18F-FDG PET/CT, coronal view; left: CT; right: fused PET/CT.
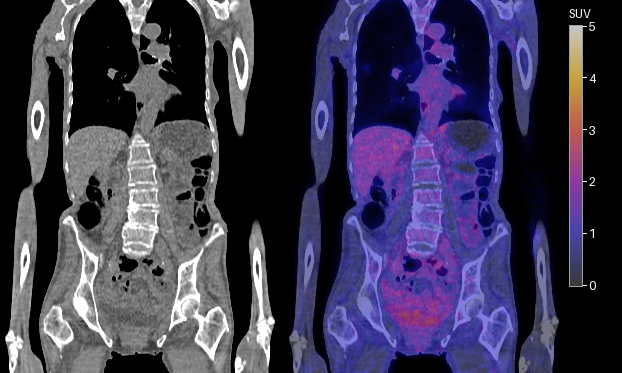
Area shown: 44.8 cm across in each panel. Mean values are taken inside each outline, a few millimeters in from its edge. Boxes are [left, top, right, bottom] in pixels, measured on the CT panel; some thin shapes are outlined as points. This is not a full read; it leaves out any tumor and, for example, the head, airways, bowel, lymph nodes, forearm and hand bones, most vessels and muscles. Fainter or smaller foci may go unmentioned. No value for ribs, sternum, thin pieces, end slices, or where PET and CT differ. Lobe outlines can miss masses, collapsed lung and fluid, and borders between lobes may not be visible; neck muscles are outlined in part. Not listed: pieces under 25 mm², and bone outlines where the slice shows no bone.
The plane lies in the middle of the trunk.
| Structure | Location | Uptake |
|---|---|---|
| left adrenal gland | [155, 144, 159, 151] | - |
| urinary bladder | [101, 304, 150, 329] | peak SUV 2.7 in this picture |
| right kidney | [103, 165, 106, 168] | - |
| liver | [69, 126, 124, 196] | SUVmean 1.8 |
| left lower lobe | [155, 97, 206, 125] | - |
| right lower lobe | [68, 47, 136, 134] | SUVmean 0.4 |
| right middle lobe | [72, 62, 96, 100] | - |
| left upper lobe | [146, 0, 204, 115] | SUVmean 0.3 |
| right upper lobe | [72, 0, 131, 65] | SUVmean 0.3 |
| stomach | [153, 120, 209, 160] | SUVmean 0.7 |
| myocardium | [167, 90, 173, 96] | - |
| left atrium | [130, 73, 161, 95] | SUVmean 1.6 |
| aorta | [140, 101, 157, 134] and [144, 24, 159, 38] | SUVmean 1.5 |
| left iliac vein | [155, 238, 170, 267] | SUVmean 1.6 |
| pulmonary artery | [149, 45, 162, 55] | SUVmean 1.6 |
| left gluteus medius | [204, 240, 225, 303] | SUVmean 0.7 |
| right gluteus medius | [48, 231, 77, 308] | SUVmean 0.7 |
| left gluteus minimus | [195, 261, 211, 305] | SUVmean 0.8 |
| right gluteus minimus | outline 78,266 80,268 80,276 78,277 72,297 69,303 61,305 67,292 73,286 74,276 | - |
| left iliopsoas | outline 160,187 171,226 173,227 174,237 176,238 176,248 181,251 194,246 198,242 201,244 197,252 189,260 180,261 171,247 167,245 162,235 160,224 161,202 158,198 | SUVmean 0.7 |
| right psoas | [103, 174, 126, 239] | SUVmean 0.9 |
| right iliopsoas | [81, 234, 102, 252] | - |
| left ilium and acetabulum | outline 215,223 220,225 223,233 219,233 205,247 195,264 194,286 199,294 199,299 196,303 188,303 183,307 185,320 175,323 169,331 172,307 177,295 177,285 179,284 179,277 177,276 179,275 179,266 182,262 190,261 198,254 201,250 202,242 208,239 | SUVmean 1.1 |
| left inferior pubic (ischiopubic) ramus and ischium | [157, 336, 165, 346] | - |
| right ilium, acetabulum and ischium | outline 66,216 72,217 83,245 97,257 96,273 92,281 92,293 94,306 96,307 97,323 101,331 110,339 110,346 106,344 97,331 90,329 81,318 81,315 78,314 74,305 74,294 81,280 83,255 72,227 62,222 | SUVmean 1.0 |
| sacrum | [123, 247, 147, 256] | - |
| left femur | [182, 300, 227, 359] | SUVmean 1.0 |
| right femur | [43, 306, 72, 350] | SUVmean 0.8 |
| left humerus | [232, 37, 247, 89] and [229, 0, 237, 10] | SUVmean 0.8 |
| right humerus | [31, 101, 43, 140] | SUVmean 0.8 |
| left scapula | [204, 0, 228, 20] | SUVmean 0.9 |
| right scapula | outline 61,0 64,0 66,4 74,4 79,0 85,1 76,3 75,6 71,6 67,11 62,22 63,40 57,40 56,34 61,29 62,17 66,10 66,7 | - |
| vertebrae (parts of 8 levels) | [124, 0, 145, 18] and [128, 17, 143, 31] and [131, 133, 143, 141] and [128, 144, 152, 162] and [128, 165, 156, 185] and [128, 187, 159, 207] and [125, 206, 157, 228] and [122, 225, 157, 246] | SUVmean 1.4 |
| right ribs | [74, 15, 80, 31] and [69, 43, 72, 55] and [69, 64, 71, 74] and [69, 82, 72, 91] and [69, 97, 72, 106] and [67, 112, 70, 121] and [64, 131, 67, 143] and [65, 163, 67, 170] | - |
| left ribs | [186, 0, 199, 14] and [148, 2, 150, 6] and [205, 36, 207, 46] and [205, 56, 207, 66] and [205, 75, 207, 83] and [205, 90, 208, 98] and [205, 103, 208, 111] and [208, 118, 213, 130] and [212, 139, 215, 151] | - |